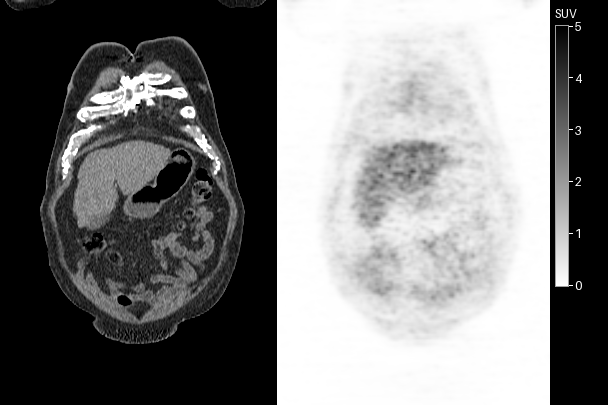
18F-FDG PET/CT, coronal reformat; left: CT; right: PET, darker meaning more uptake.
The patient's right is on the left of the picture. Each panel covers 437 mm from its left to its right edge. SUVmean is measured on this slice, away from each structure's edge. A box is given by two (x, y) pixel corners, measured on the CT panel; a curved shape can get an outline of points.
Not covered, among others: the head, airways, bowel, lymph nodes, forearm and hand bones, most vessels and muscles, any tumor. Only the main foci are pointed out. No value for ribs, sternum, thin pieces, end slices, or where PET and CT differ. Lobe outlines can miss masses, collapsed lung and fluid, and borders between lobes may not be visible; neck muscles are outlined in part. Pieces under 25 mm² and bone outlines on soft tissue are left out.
The plane lies in the front part of the trunk.
| Structure | Location | Uptake |
|---|---|---|
| gallbladder | (87, 216)-(107, 230) | mean SUV 1.9 |
| liver | (73, 141)-(170, 226) | mean SUV 2.0 |
| stomach with its contents | (124, 148)-(194, 216) | mean SUV 0.9 |
| sternum | (122, 73)-(146, 113) | - |
| right ribs | (95, 96)-(97, 100) and (78, 111)-(85, 117) | - |
| left ribs | (164, 75)-(168, 80) and (171, 88)-(185, 98) and (181, 107)-(193, 117) | - |